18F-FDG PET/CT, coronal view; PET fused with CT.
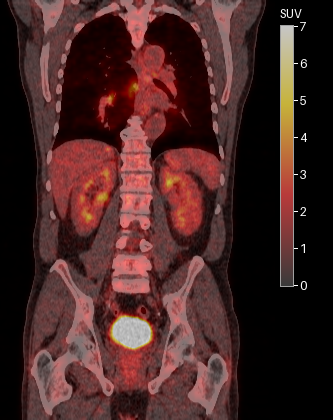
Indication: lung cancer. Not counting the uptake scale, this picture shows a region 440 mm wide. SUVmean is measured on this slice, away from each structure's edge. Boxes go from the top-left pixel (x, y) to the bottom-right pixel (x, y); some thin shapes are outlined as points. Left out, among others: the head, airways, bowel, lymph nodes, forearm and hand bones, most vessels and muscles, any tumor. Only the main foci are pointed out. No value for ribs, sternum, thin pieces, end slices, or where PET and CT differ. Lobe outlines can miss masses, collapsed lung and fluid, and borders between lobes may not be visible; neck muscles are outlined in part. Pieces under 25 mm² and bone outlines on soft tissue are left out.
The plane lies in the back part of the trunk.
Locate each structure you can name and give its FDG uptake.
Bladder (112, 322) to (149, 346): peak above the display maximum of SUV 7. Left kidney (159, 167) to (201, 235): mean SUV 2.5. The right kidney is at (71, 161) to (115, 235), mean SUV 2.3. Liver (50, 139) to (113, 216): mean SUV 1.8. Lower lobe of the left lung, (152, 90) to (218, 158), mean SUV 0.7. The lower lobe of the right lung is at (53, 69) to (134, 149), mean SUV 0.7. Upper lobe of the left lung (145, 13) to (209, 93): mean SUV 0.6. The upper lobe of the right lung is at (62, 15) to (132, 89), mean SUV 0.6. Spleen, (164, 148) to (219, 188), mean SUV 1.9. Aorta, (144, 47) to (164, 70) and (144, 114) to (165, 138), mean SUV 1.5. Pulmonary artery: (158, 69) to (171, 78). Left gluteus medius, (193, 268) to (226, 350), mean SUV 0.7. Right gluteus medius (30, 274) to (63, 353): mean SUV 0.7. Left gluteus minimus, outline (188, 302) (190, 302) (195, 313) (198, 327) (205, 341) (205, 350) (201, 350) (196, 344) (196, 337) (187, 316), mean SUV 0.8. Right gluteus minimus, outline (67, 292) (73, 300) (73, 320) (61, 344) (50, 350) (45, 350) (46, 345) (53, 340) (58, 331), mean SUV 0.7. Left psoas muscle (152, 189) to (171, 265): mean SUV 0.7. Left iliopsoas muscle, (168, 266) to (184, 290), mean SUV 0.6. The right psoas muscle is at (85, 189) to (118, 276), mean SUV 0.7. Right iliopsoas muscle, (70, 266) to (96, 293), mean SUV 0.7. The left iliac bone, acetabulum and ischium are at outline (195, 255) (198, 255) (203, 263) (200, 271) (195, 274) (184, 300) (184, 312) (192, 332) (193, 344) (189, 344) (181, 352) (183, 354) (181, 365) (175, 366) (170, 371) (169, 376) (166, 376) (160, 382) (154, 393) (149, 393) (149, 379) (157, 377) (160, 372) (166, 337) (170, 331) (170, 315) (166, 308) (168, 305) (166, 296) (171, 292) (177, 292) (184, 284) (190, 262), mean SUV 1.1. Right iliac bone, acetabulum and ischium outline (57, 259) (65, 262) (73, 282) (92, 300) (92, 320) (90, 321) (92, 322) (92, 331) (98, 347) (102, 374) (112, 384) (112, 391) (109, 395) (105, 395) (95, 373) (83, 365) (81, 359) (82, 349) (76, 344) (68, 342) (66, 338) (74, 320) (76, 300) (62, 276) (55, 269) (49, 271): mean SUV 1.1. Sacrum (112, 277) to (148, 293): mean SUV 1.6. Left femur (179, 343) to (227, 413): mean SUV 0.8. The right femur is at (31, 341) to (85, 413), mean SUV 0.8. Left humerus, (215, 0) to (240, 12), mean SUV 0.4. The right humerus is at (34, 0) to (59, 10), mean SUV 0.5. The left scapula is at outline (212, 0) (220, 9) (230, 13) (228, 44) (231, 56) (231, 78) (226, 102) (223, 104) (221, 97) (226, 85) (226, 64) (222, 39) (212, 12) and (196, 0) to (203, 5), mean SUV 1.1. The right scapula is at (40, 43) to (50, 100) and (43, 0) to (63, 33) and (70, 0) to (78, 5), mean SUV 1.1. Vertebrae (parts of 13 levels) (145, 0) to (153, 1) and (121, 0) to (151, 16) and (127, 17) to (147, 31) and (130, 32) to (144, 42) and (133, 43) to (139, 46) and (123, 120) to (143, 134) and (121, 135) to (150, 151) and (121, 154) to (151, 170) and (120, 174) to (151, 190) and (121, 193) to (151, 213) and (121, 214) to (148, 228) and (116, 236) to (126, 246) and (140, 240) to (151, 250) and (112, 255) to (150, 275): mean SUV 2.0. The right ribs are at (96, 2) to (119, 16) and (120, 13) to (125, 20) and (74, 24) to (83, 31) and (65, 41) to (70, 50) and (62, 54) to (65, 63) and (58, 69) to (62, 78) and (57, 84) to (61, 93) and (56, 101) to (59, 111) and (54, 124) to (58, 134) and (46, 150) to (50, 162) and (46, 180) to (49, 190) and (50, 210) to (54, 218). Left ribs: (154, 6) to (179, 14) and (149, 13) to (154, 21) and (191, 22) to (198, 31) and (201, 39) to (206, 48) and (204, 52) to (209, 61) and (207, 67) to (212, 76) and (210, 84) to (214, 95) and (211, 103) to (216, 113) and (213, 122) to (216, 134) and (218, 146) to (223, 158) and (220, 174) to (223, 185) and (215, 204) to (219, 213).
Increased uptake in or close to the left kidney lies at (166, 180) to (171, 185); SUV up to 5.1 here. Increased uptake in or close to the right kidney lies at (86, 216) to (90, 218) and (98, 193) to (106, 200); brightest of these: SUV up to 4.6 here.
There is a focus of increased uptake in the chest, near the midline, next to the lower lobe of the right lung (SUV up to 4.2 here), at (126, 81) to (139, 96). There is a focus of increased uptake in the chest, right of the midline (SUV up to 4.0 here), at (104, 92) to (114, 104). Focal uptake in the chest, left of the midline, at (143, 75) to (148, 83): SUV up to 3.0 here. There is a focus of increased uptake in the chest, near the midline, next to the aorta (SUV up to 2.8 here), at (143, 69) to (145, 72). Focal uptake in the chest, left of the midline, at (154, 86) to (157, 91): SUV up to 2.7 here.